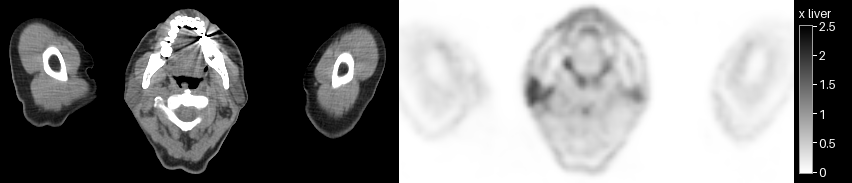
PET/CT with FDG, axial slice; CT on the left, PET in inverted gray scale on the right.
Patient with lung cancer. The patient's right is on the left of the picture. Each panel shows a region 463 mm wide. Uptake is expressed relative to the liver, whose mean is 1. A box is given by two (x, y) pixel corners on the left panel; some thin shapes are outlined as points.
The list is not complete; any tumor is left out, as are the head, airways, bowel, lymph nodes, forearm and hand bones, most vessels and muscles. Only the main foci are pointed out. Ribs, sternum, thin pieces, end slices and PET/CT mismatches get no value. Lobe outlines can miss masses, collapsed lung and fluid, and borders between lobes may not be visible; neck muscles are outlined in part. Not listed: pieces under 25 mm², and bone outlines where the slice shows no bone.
Level of the upper cervical spine.
[{"structure": "left humerus", "location": "(332, 53)-(353, 87)", "uptake": "mean uptake 0.4 times the liver's"}, {"structure": "right humerus", "location": "(43, 46)-(66, 81)", "uptake": "mean uptake 0.4 times the liver's"}, {"structure": "cervical vertebrae (parts of two levels)", "location": "(179, 94)-(206, 106) and (168, 96)-(179, 108) and (155, 97)-(164, 108) and (197, 103)-(205, 106) and (169, 114)-(199, 130)"}]
A focus of increased uptake lies at the level of the upper neck, far right of the midline, at (128, 78)-(151, 104); peak uptake 1.8 times the liver's mean. There is a focus of increased uptake at the level of the upper neck, right of the midline, in front of the spine (peak uptake 1.7 times the liver's mean), at (166, 61)-(171, 68). A focus of increased uptake lies at the level of the upper neck, near the midline, in front of the spine, at (180, 78)-(184, 82); peak uptake 1.4 times the liver's mean.